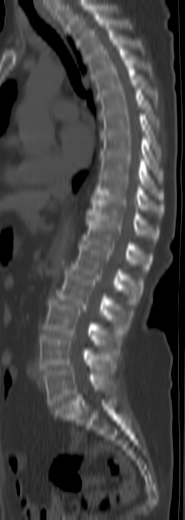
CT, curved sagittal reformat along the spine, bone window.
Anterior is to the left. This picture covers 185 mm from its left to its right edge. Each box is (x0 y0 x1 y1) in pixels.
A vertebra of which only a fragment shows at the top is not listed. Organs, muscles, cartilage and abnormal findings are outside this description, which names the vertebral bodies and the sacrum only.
[{"structure": "C7", "location": "(48 0 60 14) (only partly shown)"}, {"structure": "T1", "location": "(60 9 74 25)"}, {"structure": "T2", "location": "(72 23 87 40)"}, {"structure": "T3", "location": "(82 38 100 56)"}, {"structure": "T4", "location": "(89 55 111 74)"}, {"structure": "T5", "location": "(96 75 120 94)"}, {"structure": "T6", "location": "(101 94 125 114)"}, {"structure": "T7", "location": "(104 115 129 134)"}, {"structure": "T8", "location": "(104 135 130 154)"}, {"structure": "T9", "location": "(101 160 128 179)"}, {"structure": "T10", "location": "(97 180 125 199)"}, {"structure": "T11", "location": "(92 200 122 224)"}, {"structure": "T12", "location": "(87 224 120 249)"}, {"structure": "L1", "location": "(75 250 107 275)"}, {"structure": "L2", "location": "(59 275 94 304)"}, {"structure": "L3", "location": "(46 305 77 334)"}, {"structure": "L4", "location": "(40 338 69 365)"}, {"structure": "L5", "location": "(46 370 76 401)"}, {"structure": "sacrum and coccyx", "location": "(55 395 157 509)"}]